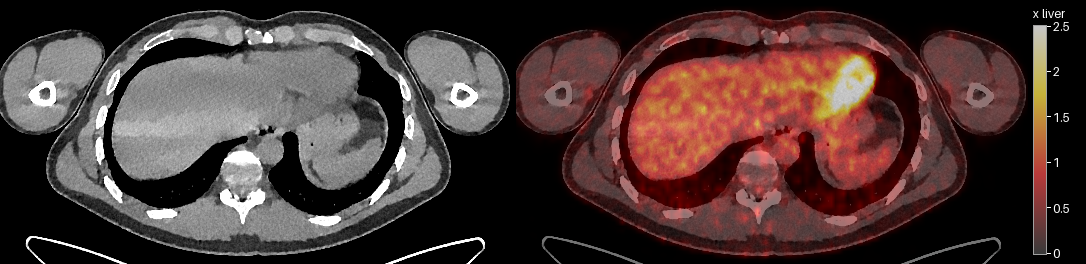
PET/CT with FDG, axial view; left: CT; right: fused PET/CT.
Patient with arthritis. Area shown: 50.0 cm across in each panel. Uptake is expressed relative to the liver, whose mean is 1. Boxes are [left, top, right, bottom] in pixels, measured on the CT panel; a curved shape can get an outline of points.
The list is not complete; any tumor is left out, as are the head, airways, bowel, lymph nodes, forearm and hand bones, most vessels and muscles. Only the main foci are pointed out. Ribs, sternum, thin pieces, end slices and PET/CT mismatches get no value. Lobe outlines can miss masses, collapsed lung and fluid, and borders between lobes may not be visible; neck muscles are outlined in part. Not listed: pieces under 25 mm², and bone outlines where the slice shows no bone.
Lower chest and upper abdomen.
Structures:
Liver: [112, 55, 292, 178]; mean uptake on this slice 1.0 times the whole liver's mean
Left lower lobe: outline 379,95 401,101 404,131 395,160 377,189 363,200 326,215 310,214 285,200 269,177 272,168 284,157 285,133 294,135 303,177 318,190 352,187 378,166 390,138 390,116; mean uptake 0.3 times the liver's
Right lower lobe: outline 129,70 135,72 126,82 112,112 109,147 117,167 132,181 140,184 175,178 192,167 213,145 244,138 241,143 230,147 221,159 217,174 205,192 188,203 150,206 126,194 110,174 104,155 104,122 116,84; mean uptake 0.4 times the liver's
Right middle lobe: outline 178,38 217,42 229,49 173,55 153,61 137,71 130,69 147,50; mean uptake 0.2 times the liver's
Left upper lobe: [358, 52, 401, 100]; mean uptake 0.2 times the liver's
Spleen: [313, 139, 381, 186]; mean uptake 0.8 times the liver's
Stomach: [299, 102, 360, 161]; mean uptake 0.8 times the liver's; within 1 cm of its outline or inside it: peak above 2.5 times the liver's mean, the top of the scale
Myocardium: [315, 57, 357, 96]; peak above 2.5 times the liver's mean, the top of the scale
Left ventricle: [331, 65, 348, 84]
Right ventricle: [277, 48, 331, 89]; mean uptake 1.1 times the liver's
Aorta: [256, 137, 283, 164]; mean uptake 0.8 times the liver's
Inferior vena cava: [218, 116, 244, 135]; mean uptake 0.8 times the liver's
Left deep back muscles: [248, 205, 311, 238]; mean uptake 0.2 times the liver's
Right deep back muscles: [177, 202, 237, 236]; mean uptake 0.3 times the liver's
Left humerus: [451, 82, 478, 106]; mean uptake 0.2 times the liver's
Right humerus: [29, 79, 56, 106]; mean uptake 0.2 times the liver's
Sternum: [249, 32, 271, 42]
Vertebrae (parts of two levels): [222, 152, 261, 171] and [221, 188, 237, 198] and [249, 188, 263, 198] and outline 219,196 242,204 261,196 264,198 261,203 255,204 244,213 243,223 241,223 238,211 234,207 222,203
Right ribs: [144, 29, 173, 49] and [107, 70, 119, 93] and [97, 106, 106, 127] and [97, 137, 103, 162] and [104, 176, 120, 202] and [146, 210, 176, 218]
Left ribs: [349, 37, 371, 55] and [398, 76, 410, 99] and [405, 116, 413, 138] and [395, 148, 405, 170] and [371, 179, 388, 204] and [309, 216, 340, 226]